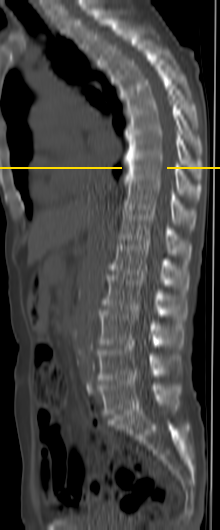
The yellow line on this side view shows where the following axial slice lies.
The line runs through the body of T10.
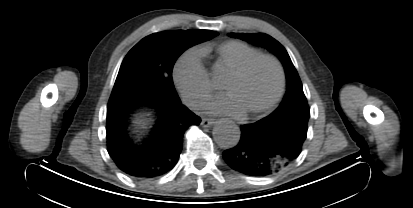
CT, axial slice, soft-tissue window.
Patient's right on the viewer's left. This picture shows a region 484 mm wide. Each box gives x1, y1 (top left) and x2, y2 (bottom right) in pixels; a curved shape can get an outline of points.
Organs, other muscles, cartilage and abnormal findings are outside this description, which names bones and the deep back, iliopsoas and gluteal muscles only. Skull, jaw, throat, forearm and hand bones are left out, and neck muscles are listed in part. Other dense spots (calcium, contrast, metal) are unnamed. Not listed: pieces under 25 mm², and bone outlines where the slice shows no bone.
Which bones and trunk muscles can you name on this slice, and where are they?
| Structure | Location |
|---|---|
| part of T9 | x1=197 y1=179 x2=202 y2=192 |
| T10 vertebra | x1=181 y1=130 x2=223 y2=181 |
| left 5th rib | x1=288 y1=49 x2=297 y2=67 |
| left 6th rib | x1=303 y1=84 x2=309 y2=98 |
| left 7th rib | x1=311 y1=105 x2=317 y2=118 |
| left 8th rib | x1=307 y1=127 x2=312 y2=139 |
| left 9th rib | x1=296 y1=150 x2=306 y2=165 |
| left 10th rib | x1=242 y1=177 x2=272 y2=184 and x1=216 y1=157 x2=218 y2=164 |
| right 5th rib | x1=110 y1=62 x2=119 y2=86 |
| right 6th rib | x1=99 y1=106 x2=105 y2=121 |
| right 7th rib | x1=98 y1=127 x2=105 y2=140 |
| right 8th rib | x1=101 y1=149 x2=108 y2=161 |
| right 9th rib | x1=117 y1=174 x2=134 y2=186 |
| right 10th rib | x1=160 y1=155 x2=183 y2=182 |
| sternum | x1=196 y1=19 x2=222 y2=29 |
| left humerus | x1=364 y1=105 x2=383 y2=124 |
| right humerus | x1=41 y1=84 x2=57 y2=106 |
| left deep back muscles | x1=204 y1=177 x2=240 y2=191 |
| right deep back muscles | x1=167 y1=176 x2=195 y2=189 |